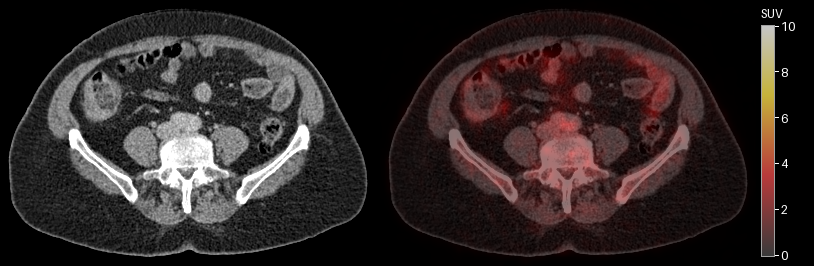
[18F]FDG PET/CT, axial view; CT on the left, PET fused with CT on the right.
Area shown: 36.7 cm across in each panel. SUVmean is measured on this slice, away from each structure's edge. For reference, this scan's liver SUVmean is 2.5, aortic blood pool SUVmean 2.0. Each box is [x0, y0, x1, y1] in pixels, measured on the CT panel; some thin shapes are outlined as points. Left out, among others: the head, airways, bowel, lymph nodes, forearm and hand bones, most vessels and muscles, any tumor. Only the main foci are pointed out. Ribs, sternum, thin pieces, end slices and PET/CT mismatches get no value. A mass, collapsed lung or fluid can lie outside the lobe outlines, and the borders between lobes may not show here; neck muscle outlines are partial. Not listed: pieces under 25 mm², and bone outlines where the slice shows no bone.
Level of the iliac crests.
On this slice:
Left common iliac artery: [186, 117, 199, 130]
Right common iliac artery: [171, 112, 190, 127]
Right common iliac vein: [159, 125, 170, 136]
Left deep back muscles: [194, 189, 231, 222]; SUVmean 1.0
Right deep back muscles: [140, 188, 181, 222]; SUVmean 0.8
Left gluteus medius: outline 300,151 307,152 307,159 299,173 275,193 254,197 263,181; SUVmean 0.7
Right gluteus medius: outline 71,149 113,181 119,193 106,193 78,173 69,162; SUVmean 0.7
Left psoas: [212, 126, 245, 160]; SUVmean 0.7
Right psoas: [125, 128, 156, 164]; SUVmean 0.8
Left ilium: outline 299,125 308,128 305,149 287,159 249,194 243,204 239,204 236,193 243,180 268,167 285,153; SUVmean 1.4
Right ilium: outline 71,128 79,131 86,147 98,159 131,180 137,194 136,201 129,201 108,176 71,146; SUVmean 1.2
Vertebrae (parts of two levels): outline 198,136 211,143 212,162 228,176 219,176 208,182 199,176 193,178 189,193 191,209 184,212 183,183 179,178 163,184 157,178 144,178 143,174 160,169 163,162 161,150 167,142 and [170, 179, 179, 185]; SUVmean 1.7